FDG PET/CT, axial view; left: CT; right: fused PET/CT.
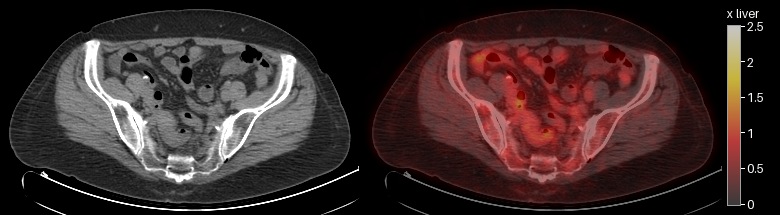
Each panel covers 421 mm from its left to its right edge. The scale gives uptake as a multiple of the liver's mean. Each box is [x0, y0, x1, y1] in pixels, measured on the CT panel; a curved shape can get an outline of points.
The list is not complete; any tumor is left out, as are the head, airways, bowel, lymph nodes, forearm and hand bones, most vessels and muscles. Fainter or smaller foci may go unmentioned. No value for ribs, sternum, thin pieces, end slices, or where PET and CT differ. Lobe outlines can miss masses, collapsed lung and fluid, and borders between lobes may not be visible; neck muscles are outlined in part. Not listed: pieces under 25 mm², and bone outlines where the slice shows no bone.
Pelvic level.
The left iliac artery is at [224, 81, 229, 86]. The right iliac artery is at [143, 75, 148, 79]. Left iliac vein: [221, 91, 228, 101]. Right iliac vein at [142, 87, 149, 97]. The left gluteus maximus is at outline 294,134 299,134 301,139 293,148 231,173 219,174 222,167 248,148, mean uptake 0.2 times the liver's. The right gluteus maximus is at outline 61,114 84,123 130,152 137,159 142,172 137,173 107,153 70,136 60,123, mean uptake 0.3 times the liver's. Left gluteus medius, outline 303,78 310,81 314,91 312,110 307,121 296,128 250,142 251,132 264,118 297,98, mean uptake 0.3 times the liver's. The right gluteus medius is at [56, 67, 114, 131], mean uptake 0.3 times the liver's. Left gluteus minimus: outline 293,89 295,90 294,97 285,106 270,114 264,115 267,110 283,100. The right gluteus minimus is at outline 78,55 82,59 82,74 86,83 104,106 94,102 79,88 74,73. Left iliopsoas [223, 78, 279, 108]: mean uptake 0.3 times the liver's. Right iliopsoas, [97, 66, 145, 101], mean uptake 0.4 times the liver's. Left ilium outline 284,54 295,59 287,95 262,112 254,120 239,148 223,159 222,147 228,119 244,109 262,105 275,94 282,79 281,56: mean uptake 0.6 times the liver's. The right ilium is at outline 92,40 99,43 95,70 100,86 114,98 127,103 134,113 132,119 140,138 136,151 121,138 110,108 86,81 84,46, mean uptake 0.7 times the liver's. Sacrum outline 134,114 145,122 146,133 157,159 165,162 169,156 190,157 200,165 209,156 209,149 217,133 216,128 227,120 220,145 221,163 207,174 196,172 189,179 180,181 166,176 161,169 146,169 138,155 141,137: mean uptake 0.7 times the liver's.